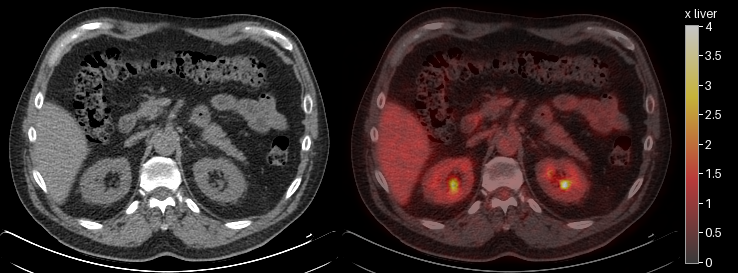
PET/CT with FDG, axial view; CT on the left, PET fused with CT on the right.
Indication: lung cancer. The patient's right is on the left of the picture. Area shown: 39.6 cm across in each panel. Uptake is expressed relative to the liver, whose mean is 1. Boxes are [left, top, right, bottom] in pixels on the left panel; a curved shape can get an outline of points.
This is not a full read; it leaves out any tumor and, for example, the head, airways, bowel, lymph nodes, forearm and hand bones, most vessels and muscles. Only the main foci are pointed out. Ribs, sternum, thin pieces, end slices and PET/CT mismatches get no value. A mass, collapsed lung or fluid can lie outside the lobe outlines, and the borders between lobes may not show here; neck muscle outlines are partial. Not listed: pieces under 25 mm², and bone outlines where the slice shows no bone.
The slice passes through the abdomen.
Left adrenal gland at [189, 140, 195, 147]. Left kidney, [192, 157, 246, 201], mean uptake 1.0 times the liver's. Right kidney [81, 157, 131, 203]: mean uptake 1.2 times the liver's. Liver, [34, 102, 88, 202], mean uptake on this slice 1.0 times the whole liver's mean. Pancreas outline 211,122 222,129 229,141 242,152 245,160 228,155 202,138 203,128 and [137, 96, 161, 119]: mean uptake 0.6 times the liver's. Aorta, [152, 131, 178, 155], mean uptake 0.7 times the liver's. Inferior vena cava: [132, 133, 145, 139]. Left deep back muscles, [168, 210, 223, 245], mean uptake 0.2 times the liver's. Right deep back muscles, [104, 211, 158, 243], mean uptake 0.3 times the liver's. Vertebrae (parts of two levels): [147, 157, 170, 163] and [140, 171, 180, 191] and [150, 198, 174, 211]. Right ribs: [35, 93, 42, 108] and [29, 127, 35, 141] and [34, 172, 45, 191] and [126, 202, 137, 213] and [80, 221, 101, 228]. Left ribs: [304, 96, 311, 112] and [302, 137, 310, 150] and [286, 179, 300, 197] and [186, 199, 199, 212] and [225, 221, 249, 228].
On PET there is increased uptake at [218, 180, 228, 189], in or next to the left kidney (peak over 4 x liver, where the scale ends). On PET there is increased uptake at [107, 179, 115, 191], in or next to the right kidney (peak uptake 3.5 times the liver's mean).